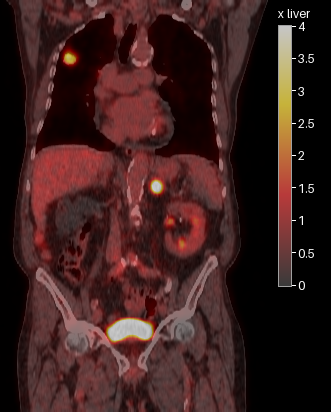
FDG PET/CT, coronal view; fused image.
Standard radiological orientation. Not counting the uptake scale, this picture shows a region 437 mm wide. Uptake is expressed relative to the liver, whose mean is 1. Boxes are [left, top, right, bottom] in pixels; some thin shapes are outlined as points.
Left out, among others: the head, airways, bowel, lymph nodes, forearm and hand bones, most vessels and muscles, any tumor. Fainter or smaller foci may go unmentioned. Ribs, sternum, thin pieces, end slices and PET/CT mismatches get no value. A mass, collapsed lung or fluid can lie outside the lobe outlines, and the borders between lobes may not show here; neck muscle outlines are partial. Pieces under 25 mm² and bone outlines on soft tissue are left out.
The plane lies in the middle of the trunk.
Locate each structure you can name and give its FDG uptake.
Anatomy and uptake:
- Left adrenal gland: [151, 181, 159, 193]
- Right adrenal gland: [93, 172, 106, 186]
- Urinary bladder: [109, 318, 149, 342]; peak above 4 times the liver's mean, the top of the scale
- Left kidney: [165, 203, 205, 258]; mean uptake 1.1 times the liver's
- Right kidney: [56, 200, 85, 227]
- Liver: [31, 147, 101, 230]; here 1.1 times the whole liver's mean
- Left lower lobe: [156, 106, 218, 161]; mean uptake 0.2 times the liver's
- Right lower lobe: [37, 128, 112, 149]; mean uptake 0.2 times the liver's
- Right middle lobe: [42, 81, 93, 130]; mean uptake 0.2 times the liver's
- Left upper lobe: [149, 16, 211, 121]; mean uptake 0.2 times the liver's
- Right upper lobe: [53, 16, 115, 83]; mean uptake 0.2 times the liver's
- Spleen: [176, 156, 221, 208]; mean uptake 0.7 times the liver's
- Stomach: [152, 159, 179, 180]; mean uptake 0.8 times the liver's; in or next to it: peak above 4 times the liver's mean, the top of the scale
- Myocardium: [154, 112, 170, 136]
- Left atrium: [111, 97, 155, 136]; mean uptake 0.8 times the liver's
- Right atrium: [103, 125, 119, 136]
- Aorta: [127, 153, 148, 224] and [133, 44, 150, 61]; mean uptake 0.8 times the liver's
- Left iliac artery: [140, 268, 159, 274] and [165, 278, 170, 292] and [163, 297, 166, 302]
- Left common iliac artery: [127, 253, 138, 264]
- Right common iliac artery: [110, 259, 125, 274]
- Right iliac artery: [91, 300, 97, 308]
- Left external iliac vein: [159, 306, 166, 314]
- Right iliac vein: [92, 309, 101, 320]
- Right common iliac vein: [108, 259, 114, 261]
- Inferior vena cava: [106, 209, 120, 255] and [99, 153, 112, 171] and [113, 134, 124, 146]; mean uptake 0.8 times the liver's
- Pulmonary artery: [112, 69, 151, 93]; mean uptake 0.7 times the liver's
- Left gluteus medius: [214, 297, 219, 308]
- Right gluteus medius: [34, 293, 44, 330]; mean uptake 0.4 times the liver's
- Left gluteus minimus: [201, 278, 215, 320]; mean uptake 0.3 times the liver's
- Right gluteus minimus: [40, 284, 55, 330]; mean uptake 0.4 times the liver's
- Left iliopsoas: outline 201,262 203,262 203,267 200,277 197,278 189,290 181,308 177,308 176,311 168,311 168,300 173,284 178,290 192,272 195,271 195,268 199,267 and [190, 331, 205, 358]; mean uptake 0.3 times the liver's
- Right iliopsoas: [56, 284, 90, 320] and [58, 353, 72, 370]; mean uptake 0.4 times the liver's
- Left hip bone: outline 210,256 215,256 216,264 205,278 200,296 197,297 194,311 192,314 184,314 181,320 178,321 174,336 171,336 170,339 157,339 153,343 145,359 146,370 138,367 139,356 148,349 149,343 152,342 152,337 161,321 164,321 173,312 181,312 185,308 188,297 198,278 201,277 203,268; mean uptake 0.3 times the liver's
- Right hip bone: outline 38,268 43,268 43,271 46,272 60,296 69,306 75,320 85,321 86,325 93,325 94,328 99,328 101,333 107,337 113,349 127,359 129,367 123,371 123,374 120,374 119,377 119,365 116,356 108,349 107,345 97,345 96,349 91,349 89,340 85,336 81,336 80,333 74,333 73,330 67,330 62,312 56,305 51,290 40,280 37,280 36,272; mean uptake 0.6 times the liver's
- Left clavicle: [182, 0, 191, 8]
- Right clavicle: [86, 0, 96, 5]
- Left femur: [176, 321, 194, 342]; mean uptake 0.1 times the liver's
- Right femur: [65, 331, 88, 355]; mean uptake 0.2 times the liver's
- Right ribs: [95, 12, 104, 18] and [75, 25, 83, 33] and [59, 44, 63, 49] and [53, 53, 58, 61] and [50, 66, 55, 77] and [48, 84, 52, 93] and [46, 100, 50, 108] and [37, 122, 42, 133] and [31, 147, 34, 158] and [26, 181, 28, 189]
- Left ribs: [173, 16, 183, 21] and [194, 31, 202, 40] and [208, 44, 213, 52] and [212, 62, 215, 71] and [212, 81, 216, 90] and [211, 97, 215, 105] and [213, 112, 216, 124] and [217, 137, 220, 146] and [219, 159, 222, 171] and [222, 187, 225, 196]
On PET there is increased uptake at [181, 240, 183, 246], in or next to the left kidney (peak uptake 2.2 times the liver's mean).
Focal uptake in the right lung field, in or next to the right upper lobe, at [63, 50, 77, 65]: peak uptake 3.2 times the liver's mean.